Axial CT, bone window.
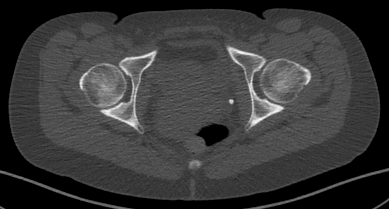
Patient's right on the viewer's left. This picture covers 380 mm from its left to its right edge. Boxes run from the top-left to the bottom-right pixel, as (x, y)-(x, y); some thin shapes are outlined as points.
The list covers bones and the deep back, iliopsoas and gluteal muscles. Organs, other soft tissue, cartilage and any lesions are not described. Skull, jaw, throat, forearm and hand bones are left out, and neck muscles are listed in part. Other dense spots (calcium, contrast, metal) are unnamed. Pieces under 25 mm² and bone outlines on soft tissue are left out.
Pelvis.
Labeled structures:
- Left pelvic bone around the acetabulum: outline (227, 45) (260, 54) (266, 59) (263, 66) (253, 73) (253, 89) (265, 99) (267, 96) (283, 102) (283, 110) (247, 130) (245, 125) (251, 115) (250, 91) (244, 71) (234, 63)
- Right pelvic bone around the acetabulum: outline (153, 50) (155, 56) (141, 74) (136, 91) (135, 115) (141, 125) (139, 132) (99, 110) (102, 105) (126, 101) (130, 95) (131, 79) (119, 70) (119, 61)
- Coccyx or lowest sacrum: (188, 161)-(200, 169)
- Left femur: (260, 58)-(311, 103)
- Right femur: (79, 63)-(126, 107)
- Left gluteus maximus: outline (338, 104) (343, 104) (343, 120) (329, 137) (226, 177) (214, 177) (210, 172) (210, 165) (227, 151) (262, 134) (306, 121)
- Right gluteus maximus: outline (45, 105) (68, 121) (93, 125) (156, 151) (175, 165) (175, 175) (154, 177) (95, 153) (57, 143) (44, 127) (42, 114)
- Left gluteus medius: (313, 82)-(341, 113)
- Right gluteus medius: (39, 61)-(75, 120)
- Left gluteus minimus: (304, 76)-(323, 104)
- Right gluteus minimus: (60, 79)-(89, 110)
- Left iliopsoas muscle: (265, 33)-(297, 55)
- Right iliopsoas muscle: (90, 36)-(116, 55)